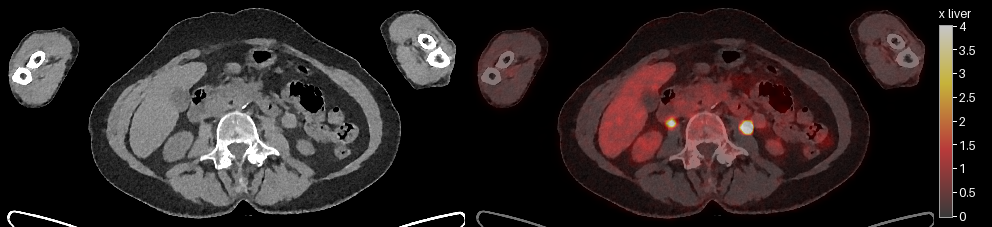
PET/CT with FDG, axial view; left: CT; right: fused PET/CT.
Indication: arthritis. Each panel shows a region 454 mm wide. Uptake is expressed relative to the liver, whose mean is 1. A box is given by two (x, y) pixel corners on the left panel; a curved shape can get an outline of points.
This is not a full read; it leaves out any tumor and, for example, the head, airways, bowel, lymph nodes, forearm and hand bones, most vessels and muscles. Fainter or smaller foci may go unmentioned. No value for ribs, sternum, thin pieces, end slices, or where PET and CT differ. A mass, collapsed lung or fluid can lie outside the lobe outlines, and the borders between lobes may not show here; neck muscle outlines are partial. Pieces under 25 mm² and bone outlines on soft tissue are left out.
Abdominal level.
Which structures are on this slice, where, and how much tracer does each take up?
Anatomy and uptake:
- Gallbladder: (171, 88)-(190, 111); mean uptake 0.4 times the liver's
- Left kidney: (298, 139)-(313, 154)
- Right kidney: (163, 131)-(191, 160); mean uptake 1.1 times the liver's
- Liver: (129, 62)-(205, 157); here 1.0 times the whole liver's mean
- Stomach: (249, 47)-(277, 68) and (226, 62)-(240, 71)
- Aorta: (232, 93)-(248, 107)
- Inferior vena cava: (212, 102)-(230, 115)
- Left deep back muscles: (248, 159)-(305, 202); mean uptake 0.2 times the liver's
- Right deep back muscles: (173, 166)-(236, 204); mean uptake 0.2 times the liver's
- Left psoas: (260, 117)-(287, 152)
- Right psoas: (191, 123)-(212, 155); mean uptake 0.2 times the liver's
- Vertebrae (parts of two levels): outline (235, 112) (250, 116) (259, 140) (279, 154) (267, 155) (260, 164) (253, 155) (246, 154) (250, 144) (232, 141) (225, 147) (233, 157) (224, 157) (219, 169) (211, 158) (200, 160) (217, 144) (218, 122) (223, 116) and (249, 156)-(254, 163) and (223, 159)-(230, 166); mean uptake 0.7 times the liver's
There is a focus of increased uptake over the left psoas (peak above 4 times the liver's mean, the top of the scale), at (270, 120)-(284, 134).
There is also increased uptake at (196, 118)-(206, 127) (peak above 4 times the liver's mean, the top of the scale).